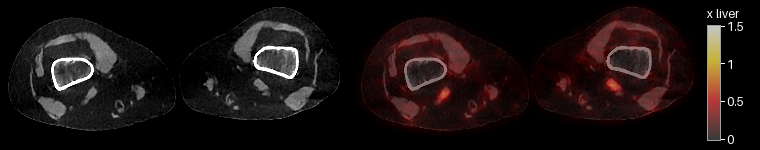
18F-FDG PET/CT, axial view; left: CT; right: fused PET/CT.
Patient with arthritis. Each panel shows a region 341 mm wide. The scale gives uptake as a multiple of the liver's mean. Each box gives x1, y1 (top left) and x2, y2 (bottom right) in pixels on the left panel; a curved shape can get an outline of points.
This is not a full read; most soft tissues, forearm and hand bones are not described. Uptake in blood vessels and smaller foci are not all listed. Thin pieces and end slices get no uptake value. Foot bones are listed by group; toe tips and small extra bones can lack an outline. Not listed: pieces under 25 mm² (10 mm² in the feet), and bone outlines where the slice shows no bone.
Thigh level.
Left femur, x1=253 y1=44 x2=299 y2=77, about 0.1 x liver. Right femur, x1=51 y1=57 x2=94 y2=89, about 0.1 x liver.